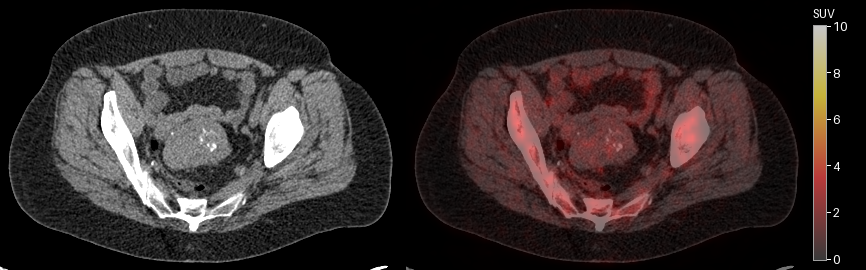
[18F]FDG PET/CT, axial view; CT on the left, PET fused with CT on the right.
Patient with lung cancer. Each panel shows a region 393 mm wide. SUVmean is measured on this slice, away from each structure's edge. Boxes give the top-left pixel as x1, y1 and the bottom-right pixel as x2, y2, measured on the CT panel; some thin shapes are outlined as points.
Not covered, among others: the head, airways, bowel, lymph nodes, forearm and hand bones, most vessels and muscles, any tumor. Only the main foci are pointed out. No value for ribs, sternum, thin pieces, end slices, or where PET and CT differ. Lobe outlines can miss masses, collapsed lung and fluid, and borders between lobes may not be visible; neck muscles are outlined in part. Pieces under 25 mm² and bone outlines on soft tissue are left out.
Pelvis.
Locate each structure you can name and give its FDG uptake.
[{"structure": "left external iliac or femoral artery", "location": "x1=255 y1=94 x2=262 y2=108"}, {"structure": "right external iliac artery", "location": "x1=144 y1=100 x2=149 y2=111"}, {"structure": "left external iliac or femoral vein", "location": "x1=249 y1=106 x2=260 y2=127"}, {"structure": "right iliac vein", "location": "x1=146 y1=111 x2=155 y2=125"}, {"structure": "right deep back muscles", "location": "x1=172 y1=220 x2=186 y2=228"}, {"structure": "left gluteus maximus", "location": "outline 344,159 351,162 352,173 342,188 289,202 245,224 235,224 236,216 278,183 322,176 337,168", "uptake": "SUVmean 0.5"}, {"structure": "right gluteus maximus", "location": "outline 59,163 85,172 145,206 154,222 136,221 96,204 59,173", "uptake": "SUVmean 0.7"}, {"structure": "left gluteus medius", "location": "x1=284 y1=88 x2=342 y2=175", "uptake": "SUVmean 0.8"}, {"structure": "right gluteus medius", "location": "x1=56 y1=80 x2=122 y2=178", "uptake": "SUVmean 0.9"}, {"structure": "left gluteus minimus", "location": "outline 310,97 315,100 320,130 311,147 303,155 293,158 309,121", "uptake": "SUVmean 0.9"}, {"structure": "right gluteus minimus", "location": "x1=87 y1=82 x2=112 y2=155", "uptake": "SUVmean 0.9"}, {"structure": "left iliopsoas", "location": "x1=261 y1=79 x2=294 y2=121", "uptake": "SUVmean 1.1"}, {"structure": "right iliopsoas", "location": "x1=110 y1=76 x2=143 y2=131", "uptake": "SUVmean 1.2"}, {"structure": "left ilium and acetabulum", "location": "x1=264 y1=106 x2=303 y2=167", "uptake": "SUVmean 2.2"}, {"structure": "right ilium", "location": "outline 110,91 114,92 118,113 131,134 138,165 146,172 148,188 145,199 130,181 123,163 102,131 104,96", "uptake": "SUVmean 2.3"}, {"structure": "sacrum", "location": "outline 149,180 175,214 181,210 178,199 203,199 205,207 212,209 236,194 242,196 231,215 203,219 195,230 190,230 185,219 175,216 161,218 149,205", "uptake": "SUVmean 2.2"}]